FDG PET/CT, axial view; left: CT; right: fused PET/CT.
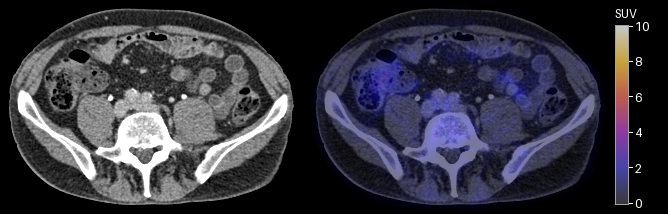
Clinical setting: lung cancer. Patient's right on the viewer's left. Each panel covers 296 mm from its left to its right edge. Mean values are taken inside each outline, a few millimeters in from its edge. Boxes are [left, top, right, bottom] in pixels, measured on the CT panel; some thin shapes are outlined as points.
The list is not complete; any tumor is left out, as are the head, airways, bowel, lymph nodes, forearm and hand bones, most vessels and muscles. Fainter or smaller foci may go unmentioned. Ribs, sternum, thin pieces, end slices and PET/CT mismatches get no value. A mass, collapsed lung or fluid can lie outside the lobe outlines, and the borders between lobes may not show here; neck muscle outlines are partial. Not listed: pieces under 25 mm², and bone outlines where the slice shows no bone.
Lower abdomen, at the iliac crests.
On this slice:
- Left common iliac artery: [142, 92, 153, 101]
- Right common iliac artery: [124, 89, 140, 101]
- Left common iliac vein: [131, 101, 160, 111]
- Right common iliac vein: [113, 99, 129, 117]
- Left paraspinal muscles: [153, 169, 192, 200]; mean SUV 0.6
- Right paraspinal muscles: [97, 167, 141, 200]; mean SUV 0.7
- Left gluteus medius: outline 273,125 277,129 275,134 261,151 235,168 216,171 228,153; mean SUV 0.5
- Right gluteus medius: outline 27,121 63,145 75,159 76,166 68,166 54,157 31,134; mean SUV 0.4
- Left psoas muscle: [173, 99, 215, 141]; mean SUV 0.7
- Right psoas muscle: [77, 96, 113, 143]; mean SUV 0.7
- Right iliacus muscle: [44, 116, 78, 141]
- Left iliac bone: outline 284,93 287,96 284,114 269,128 230,149 216,162 203,183 197,181 194,172 204,160 205,153 213,145 232,141 255,129; mean SUV 1.2
- Right iliac bone: outline 20,90 29,93 45,124 89,153 95,169 92,178 84,174 81,165 63,143 19,111 17,96; mean SUV 1.0
- Vertebra: outline 136,113 158,116 169,137 181,147 171,148 167,157 150,169 149,195 144,194 144,176 140,169 130,161 111,160 97,152 113,147 124,119; mean SUV 1.8